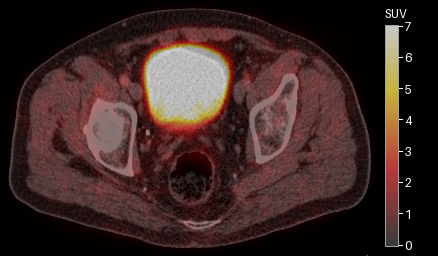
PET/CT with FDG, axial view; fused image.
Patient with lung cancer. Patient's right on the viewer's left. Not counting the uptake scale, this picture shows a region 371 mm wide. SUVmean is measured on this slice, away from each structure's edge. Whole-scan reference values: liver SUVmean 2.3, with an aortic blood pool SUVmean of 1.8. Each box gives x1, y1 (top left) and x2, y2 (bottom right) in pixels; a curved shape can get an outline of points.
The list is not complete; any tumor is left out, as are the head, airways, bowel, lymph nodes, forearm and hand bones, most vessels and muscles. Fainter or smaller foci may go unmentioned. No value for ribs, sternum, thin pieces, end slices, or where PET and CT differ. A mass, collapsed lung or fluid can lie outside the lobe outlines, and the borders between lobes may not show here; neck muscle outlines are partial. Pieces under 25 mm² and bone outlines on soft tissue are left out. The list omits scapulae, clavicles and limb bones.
The slice passes through the pelvis.
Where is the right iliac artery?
At x1=120 y1=74 x2=130 y2=86.
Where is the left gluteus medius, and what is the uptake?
At x1=289 y1=76 x2=350 y2=167; mean SUV 0.8.
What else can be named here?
Right iliac vein: x1=129 y1=82 x2=142 y2=100
Left pelvic bone: x1=249 y1=74 x2=297 y2=163; mean SUV 0.7
Left iliac vein: x1=234 y1=82 x2=245 y2=101
Left iliopsoas muscle: x1=248 y1=53 x2=294 y2=101; mean SUV 0.9
Right iliopsoas muscle: x1=84 y1=65 x2=127 y2=101; mean SUV 0.9
Right pelvic bone: x1=86 y1=99 x2=136 y2=175; mean SUV 0.6
Right gluteus maximus: outline 35,156 130,194 156,210 165,219 165,226 152,229 120,220 85,204 40,192 31,180; mean SUV 0.6
Left gluteus minimus: x1=285 y1=74 x2=314 y2=155; mean SUV 0.8
Sacrum: x1=183 y1=221 x2=219 y2=229
Left iliac artery: x1=243 y1=76 x2=250 y2=89
Left gluteus maximus: outline 346,153 353,162 353,177 342,189 300,201 259,223 240,227 226,224 240,208 280,182; mean SUV 0.6
Right gluteus minimus: x1=60 y1=105 x2=90 y2=157; mean SUV 1.0
Right gluteus medius: x1=29 y1=87 x2=60 y2=158; mean SUV 0.8
There is increased uptake at x1=144 y1=44 x2=229 y2=123 (peak above the display maximum of SUV 7).